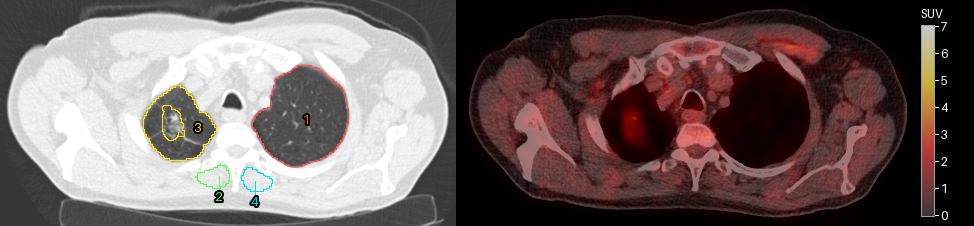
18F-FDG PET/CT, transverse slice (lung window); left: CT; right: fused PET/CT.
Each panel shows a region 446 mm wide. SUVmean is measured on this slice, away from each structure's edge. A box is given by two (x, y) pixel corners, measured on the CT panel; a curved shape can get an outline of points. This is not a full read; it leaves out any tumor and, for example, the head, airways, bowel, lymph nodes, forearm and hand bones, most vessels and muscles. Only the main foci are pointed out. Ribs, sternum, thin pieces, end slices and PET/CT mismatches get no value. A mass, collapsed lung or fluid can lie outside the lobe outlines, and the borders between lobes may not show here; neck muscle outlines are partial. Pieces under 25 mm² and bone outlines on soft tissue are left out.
Thoracic level.
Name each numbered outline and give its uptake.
1: upper lobe of the left lung, mean SUV 0.4
2: right paraspinal muscles, mean SUV 1.0
3: upper lobe of the right lung, mean SUV 0.6
4: left paraspinal muscles, mean SUV 0.9
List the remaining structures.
Right clavicle: (196, 58)-(212, 74)
Left scapula: outline (401, 125) (406, 126) (406, 132) (394, 142) (386, 167) (387, 179) (393, 186) (390, 192) (381, 192) (383, 176) (377, 168) (359, 170) (333, 191) (327, 191) (327, 187) (355, 166) (377, 163) (386, 151) (388, 129); mean SUV 1.0
Right scapula: outline (69, 103) (78, 109) (88, 133) (113, 162) (83, 147) (73, 159) (70, 180) (64, 177) (57, 153) (67, 135) (55, 126) (57, 113); mean SUV 1.1
Sternum: (203, 36)-(263, 66)
Vertebrae (parts of two levels): (217, 124)-(256, 146) and (213, 149)-(226, 154) and (246, 150)-(269, 174) and outline (212, 153) (226, 155) (232, 159) (242, 159) (244, 156) (254, 158) (243, 164) (237, 179) (237, 189) (232, 189) (232, 172) (227, 162) (213, 157) and (203, 159)-(216, 171); mean SUV 2.2
Right ribs: outline (170, 59) (175, 62) (185, 59) (182, 80) (167, 84) (152, 97) (156, 84) (159, 84) (169, 72) and (127, 118)-(146, 151) and (180, 160)-(200, 171)
Left ribs: (273, 47)-(300, 71) and (317, 53)-(345, 83) and outline (258, 148) (290, 169) (317, 169) (333, 163) (317, 174) (298, 177) (272, 169) (259, 154)